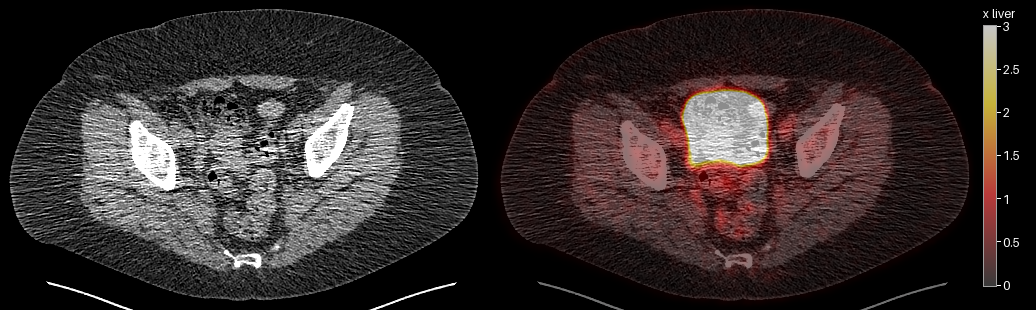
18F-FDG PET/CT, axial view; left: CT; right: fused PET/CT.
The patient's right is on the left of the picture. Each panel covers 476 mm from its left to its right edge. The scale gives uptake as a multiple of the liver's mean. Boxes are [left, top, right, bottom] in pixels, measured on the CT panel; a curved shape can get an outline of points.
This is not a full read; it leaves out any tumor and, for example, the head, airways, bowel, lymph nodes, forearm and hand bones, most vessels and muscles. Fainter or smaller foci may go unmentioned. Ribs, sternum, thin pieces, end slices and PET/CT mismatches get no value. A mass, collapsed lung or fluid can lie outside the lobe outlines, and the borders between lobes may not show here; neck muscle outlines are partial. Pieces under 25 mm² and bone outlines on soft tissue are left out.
Pelvis.
On this slice:
Left external iliac artery: [297, 111, 304, 120]
Right external iliac or femoral artery: [170, 117, 183, 129]
Left external iliac vein: [288, 117, 301, 141]
Right external iliac vein: [179, 125, 193, 146]
Left gluteus maximus: outline 385,171 392,174 389,190 384,200 363,220 298,260 287,261 279,257 291,231 306,221 320,205; mean uptake 0.2 times the liver's
Right gluteus maximus: outline 88,174 111,190 183,214 218,250 221,261 216,266 207,266 158,241 103,220 88,207 83,195 83,182; mean uptake 0.2 times the liver's
Left gluteus medius: [330, 101, 396, 187]; mean uptake 0.3 times the liver's
Right gluteus medius: [82, 113, 122, 184]; mean uptake 0.3 times the liver's
Left gluteus minimus: [341, 102, 372, 163]; mean uptake 0.3 times the liver's
Right gluteus minimus: outline 116,119 121,121 122,136 130,158 146,179 144,181 125,169 114,150 110,131; mean uptake 0.3 times the liver's
Left iliopsoas: [302, 86, 349, 133]; mean uptake 0.2 times the liver's
Right iliopsoas: [128, 101, 178, 144]; mean uptake 0.3 times the liver's
Left ilium: [305, 103, 351, 177]; mean uptake 0.4 times the liver's
Right ilium and acetabulum: [130, 121, 176, 189]; mean uptake 0.4 times the liver's
Coccyx or lowest sacrum: [233, 253, 260, 266]
Further areas of uptake in the abdomen or pelvis: [192, 90, 276, 165]; peak above 3 times the liver's mean, the top of the scale.